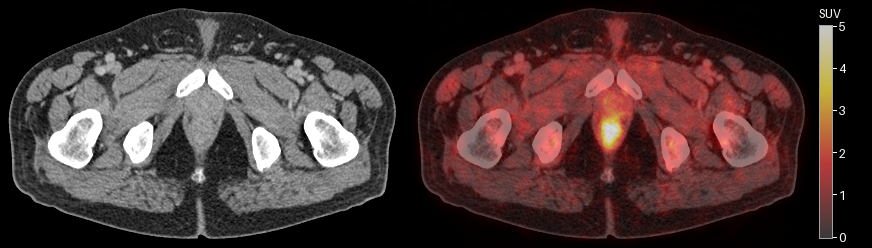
PET/CT with FDG, axial slice; CT on the left, PET fused with CT on the right.
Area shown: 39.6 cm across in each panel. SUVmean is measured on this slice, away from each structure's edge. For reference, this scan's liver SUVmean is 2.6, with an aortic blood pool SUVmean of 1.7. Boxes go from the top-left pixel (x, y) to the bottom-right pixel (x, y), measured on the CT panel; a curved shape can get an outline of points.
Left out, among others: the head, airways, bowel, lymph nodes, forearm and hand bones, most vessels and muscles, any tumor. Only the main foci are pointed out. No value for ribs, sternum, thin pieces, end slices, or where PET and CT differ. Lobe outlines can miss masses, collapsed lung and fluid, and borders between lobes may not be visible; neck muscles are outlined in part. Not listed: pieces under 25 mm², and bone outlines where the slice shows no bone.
Pelvis.
The left gluteus maximus is at (224, 166) to (364, 211), SUVmean about 0.6. The right gluteus maximus is at (45, 164) to (178, 211), SUVmean about 0.6. The left iliopsoas is at (307, 83) to (331, 108), SUVmean about 1.4. Right iliopsoas (75, 77) to (100, 105): SUVmean about 0.8. The left ischium is at (252, 128) to (279, 170), SUVmean about 1.6. Left pubic bone (208, 68) to (231, 99): SUVmean about 1.3. The right ischium is at (123, 122) to (152, 162), SUVmean about 1.6. The right pubic bone is at (177, 69) to (204, 96), SUVmean about 1.3. Coccyx or lowest sacrum: (193, 171) to (204, 182). Left femur (304, 111) to (358, 166): SUVmean about 0.8. Right femur, (48, 108) to (102, 167), SUVmean about 0.8.
There is increased uptake outside the named organs at (194, 123) to (209, 143) (peak over SUV 5, where the scale ends).